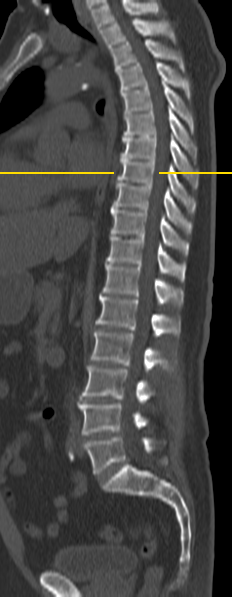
The yellow line on this side view shows where the following axial slice lies.
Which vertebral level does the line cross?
Level: T8.
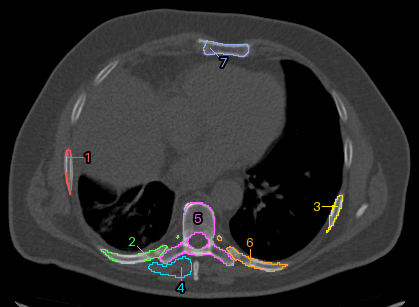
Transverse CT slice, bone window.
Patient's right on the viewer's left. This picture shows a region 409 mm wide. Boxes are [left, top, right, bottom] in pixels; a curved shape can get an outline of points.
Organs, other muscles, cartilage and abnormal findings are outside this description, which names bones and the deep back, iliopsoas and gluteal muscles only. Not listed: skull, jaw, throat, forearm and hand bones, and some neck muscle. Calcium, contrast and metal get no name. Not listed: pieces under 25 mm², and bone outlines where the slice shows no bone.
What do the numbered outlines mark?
1: right 7th rib
2: right 8th rib
3: left 7th rib
4: right deep back muscles
5: T8 vertebra
6: left 8th rib
7: sternum
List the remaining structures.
Part of T7: [194, 261, 197, 280]
Left 5th rib: [332, 92, 347, 121]
Left 6th rib: [345, 139, 351, 168]
Right 5th rib: [94, 61, 116, 84]
Right 6th rib: [71, 95, 85, 123]
Left scapula: [356, 205, 366, 217]
Left deep back muscles: [202, 258, 245, 280]